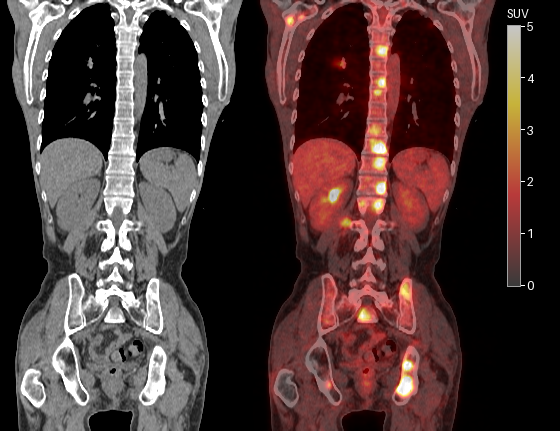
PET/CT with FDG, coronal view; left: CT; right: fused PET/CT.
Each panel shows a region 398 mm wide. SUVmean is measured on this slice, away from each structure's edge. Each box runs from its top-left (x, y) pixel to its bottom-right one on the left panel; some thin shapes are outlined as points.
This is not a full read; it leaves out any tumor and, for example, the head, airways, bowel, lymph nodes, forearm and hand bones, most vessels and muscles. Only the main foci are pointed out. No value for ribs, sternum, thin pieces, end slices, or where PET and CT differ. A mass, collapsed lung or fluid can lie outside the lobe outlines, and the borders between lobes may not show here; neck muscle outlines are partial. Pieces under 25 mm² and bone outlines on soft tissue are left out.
The plane lies in the back part of the trunk.
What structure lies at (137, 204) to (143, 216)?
Left psoas.
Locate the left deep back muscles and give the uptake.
At (124, 238) to (155, 280); SUVmean about 0.5.
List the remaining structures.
Right kidney: (56, 178) to (99, 229); SUVmean about 1.9, similar to the liver
Vertebrae (parts of 18 levels): (134, 0) to (138, 1) and (107, 0) to (129, 10) and (132, 0) to (155, 12) and (117, 9) to (140, 29) and (117, 30) to (136, 44) and (115, 45) to (134, 59) and (117, 60) to (133, 74) and (117, 75) to (133, 87) and (115, 90) to (133, 104) and (114, 105) to (133, 121) and (112, 122) to (133, 136) and (108, 139) to (134, 155) and (106, 156) to (133, 173) and (104, 176) to (133, 196) and (104, 197) to (131, 215) and (97, 219) to (114, 248) and (118, 219) to (140, 246) and (101, 240) to (105, 250) and (126, 240) to (131, 250) and outline (115, 247) (117, 247) (117, 252) (119, 253) (120, 258) (122, 260) (128, 260) (127, 265) (125, 265) (122, 261) (118, 261) (117, 259) (114, 259) (111, 263) (103, 263) (104, 260) (109, 259) (113, 254) and (99, 262) to (102, 267) and (128, 262) to (131, 269) and (104, 268) to (122, 282) and (99, 281) to (102, 284) and (96, 281) to (98, 286) and (99, 285) to (131, 299); SUVmean about 1.8 away from the foci
Aorta: (134, 54) to (147, 123); SUVmean about 1.3, below the liver
Right clavicle: (59, 0) to (70, 3)
Right gluteus minimus: (43, 356) to (47, 363)
Right gluteus maximus: outline (41, 311) (42, 318) (35, 324) (33, 333) (30, 335) (26, 348) (22, 353) (20, 345) (24, 332) (29, 322)
Right humerus: (19, 0) to (38, 12); SUVmean about 0.2
Left ribs: (156, 0) to (171, 10) and (141, 15) to (147, 20) and (181, 21) to (189, 29) and (138, 28) to (141, 35) and (194, 43) to (200, 51) and (198, 62) to (203, 70) and (201, 79) to (205, 87) and (203, 96) to (206, 106) and (201, 114) to (205, 126) and (201, 137) to (203, 149) and (198, 161) to (200, 175) and (190, 191) to (194, 201) and (182, 217) to (185, 222)
Sacrum: (81, 294) to (107, 325) and (121, 298) to (145, 327) and (104, 309) to (124, 321); SUVmean about 1.2 outside the focus
Urinary bladder: (88, 365) to (99, 370)
Spleen: (139, 154) to (195, 211); SUVmean about 1.5, below the liver
Right ribs: (88, 0) to (102, 3) and (68, 9) to (78, 18) and (112, 13) to (117, 18) and (114, 26) to (116, 33) and (53, 30) to (59, 40) and (45, 51) to (50, 61) and (41, 71) to (47, 80) and (40, 90) to (45, 100) and (38, 111) to (42, 123) and (37, 135) to (40, 149) and (35, 163) to (39, 173) and (41, 191) to (45, 200) and (49, 216) to (51, 220)
Right middle lobe: (46, 77) to (84, 96); SUVmean about 0.4, well below the liver
Left gluteus maximus: (182, 311) to (202, 372) and (178, 416) to (183, 424); SUVmean about 0.5
Left ilium: (146, 277) to (163, 333); SUVmean about 1.9
Right gluteus medius: outline (60, 277) (66, 277) (67, 281) (67, 297) (61, 323) (54, 333) (45, 334) (42, 337) (33, 366) (25, 370) (21, 364) (21, 356) (27, 348) (27, 343) (36, 326) (41, 322) (45, 322) (48, 318) (48, 300); SUVmean about 0.7
Left clavicle: (175, 0) to (181, 3)
Left kidney: (139, 182) to (175, 231); SUVmean about 1.6, similar to the liver
Right adrenal gland: (97, 171) to (100, 175)
Liver: (41, 139) to (101, 207); SUVmean about 1.8
Right psoas: (92, 199) to (100, 218)
Right ilium, acetabulum and ischium: (52, 274) to (87, 404); SUVmean about 1.0
Right femur: (21, 367) to (44, 406); SUVmean about 0.3
Left humerus: (210, 0) to (228, 6)
Right upper lobe: (48, 4) to (115, 80); SUVmean about 0.5, well below the liver
Left upper lobe: (139, 11) to (200, 93); SUVmean about 0.5, well below the liver
Left gluteus medius: (159, 281) to (179, 346); SUVmean about 0.7
Right deep back muscles: (78, 245) to (106, 280); SUVmean about 0.5
Stomach: (146, 148) to (173, 162); SUVmean about 1.6, similar to the liver
Left hip bone: (138, 347) to (166, 404); SUVmean about 1.2 outside the foci
Left lower lobe: (135, 67) to (202, 160); SUVmean about 0.5, well below the liver
Right scapula: outline (43, 0) (54, 6) (62, 4) (63, 12) (58, 18) (52, 18) (43, 25) (39, 32) (31, 64) (30, 93) (32, 98) (31, 102) (27, 102) (24, 60) (32, 27) (29, 13); SUVmean about 1.2
Right lower lobe: (41, 64) to (115, 158); SUVmean about 0.5, well below the liver
Left scapula: outline (186, 0) (209, 0) (212, 6) (221, 7) (217, 40) (227, 66) (226, 87) (222, 98) (218, 96) (220, 73) (207, 24) (200, 16) (187, 12) (184, 6); SUVmean about 0.7
On PET there is increased uptake at (76, 189) to (85, 201), in or next to the right kidney (peak over SUV 5, where the scale ends).
A focus of increased uptake lies in the spine, at (119, 142) to (133, 153); peak over SUV 5, where the scale ends. A focus of increased uptake lies over the spine, at (123, 182) to (131, 192); peak over SUV 5, where the scale ends. There is a focus of increased uptake in the left ischium (peak over SUV 5, where the scale ends), at (143, 377) to (158, 394). There is a focus of increased uptake in the left hip bone (peak over SUV 5, where the scale ends), at (150, 362) to (158, 370). Focal uptake at the edge of the spine, at (125, 45) to (132, 53): peak over SUV 5, where the scale ends. A focus of increased uptake lies in the spine, at (121, 201) to (127, 207); peak over SUV 5, where the scale ends.